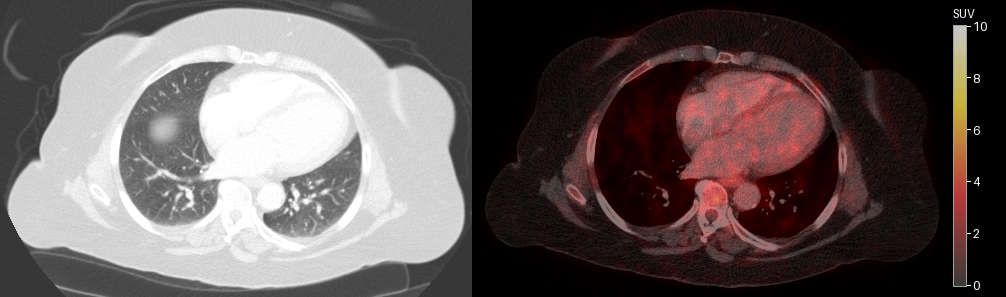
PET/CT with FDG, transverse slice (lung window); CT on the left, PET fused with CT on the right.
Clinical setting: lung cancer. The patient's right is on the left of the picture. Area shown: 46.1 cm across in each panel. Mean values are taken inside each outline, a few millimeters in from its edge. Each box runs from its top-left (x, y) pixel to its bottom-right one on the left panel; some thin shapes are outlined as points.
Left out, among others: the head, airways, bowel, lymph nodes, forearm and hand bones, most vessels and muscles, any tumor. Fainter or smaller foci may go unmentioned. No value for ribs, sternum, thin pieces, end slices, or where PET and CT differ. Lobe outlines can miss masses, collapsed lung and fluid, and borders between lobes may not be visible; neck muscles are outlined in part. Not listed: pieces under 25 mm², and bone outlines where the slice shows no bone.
Chest.
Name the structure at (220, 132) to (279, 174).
Left atrium, SUVmean about 2.0.
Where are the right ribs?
At (144, 61) to (173, 85) and (110, 129) to (120, 165) and outline (121, 193) (128, 198) (129, 202) (145, 218) (151, 228) (160, 234) (149, 231) (135, 220) (124, 205) and (196, 200) to (222, 227).
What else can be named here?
Right scapula: (91, 185) to (109, 203)
Myocardium: outline (321, 90) (339, 99) (345, 109) (346, 131) (342, 142) (311, 168) (300, 171) (284, 169) (281, 161) (306, 158) (331, 140) (340, 122) (337, 109) (328, 100) (315, 98) (285, 117) (267, 120) (257, 128) (257, 118) (290, 96); SUVmean about 2.3
Right deep back muscles: (190, 226) to (223, 245); SUVmean about 0.8
Right lower lobe: (120, 124) to (219, 226); SUVmean about 0.8
Left deep back muscles: (235, 230) to (268, 251); SUVmean about 1.0
Left lower lobe: (263, 167) to (360, 237); SUVmean about 1.0
Left ventricle: (258, 99) to (339, 160); SUVmean about 1.9
Right ventricle: (230, 72) to (320, 118); SUVmean about 2.0
Right middle lobe: (124, 63) to (233, 126); SUVmean about 0.7
Left ribs: (326, 75) to (354, 111) and (363, 144) to (370, 172) and (338, 196) to (360, 228) and outline (253, 209) (257, 218) (267, 229) (279, 236) (281, 240) (297, 244) (299, 248) (286, 248) (267, 239) (259, 231) (252, 218)
Sternum: (240, 53) to (262, 63)
Aorta: (258, 183) to (283, 209); SUVmean about 1.8
Left upper lobe: (321, 133) to (362, 168)
Vertebrae (parts of three levels): (220, 181) to (253, 225) and (223, 223) to (243, 235) and (224, 236) to (229, 242); SUVmean about 3.3
Right atrium: (201, 92) to (253, 146); SUVmean about 1.9